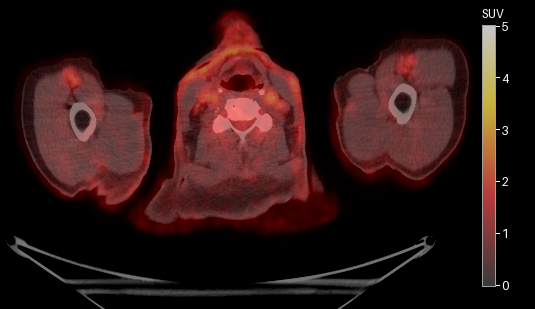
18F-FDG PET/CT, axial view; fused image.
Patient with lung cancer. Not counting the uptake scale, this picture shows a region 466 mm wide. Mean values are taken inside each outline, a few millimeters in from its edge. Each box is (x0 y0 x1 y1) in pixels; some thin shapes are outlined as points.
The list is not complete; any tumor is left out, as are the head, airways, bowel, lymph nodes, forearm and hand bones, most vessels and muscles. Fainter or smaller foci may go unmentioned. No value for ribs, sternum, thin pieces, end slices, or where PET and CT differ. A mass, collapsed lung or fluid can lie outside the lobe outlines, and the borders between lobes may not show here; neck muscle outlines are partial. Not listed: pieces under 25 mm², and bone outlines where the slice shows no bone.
Middle of the neck.
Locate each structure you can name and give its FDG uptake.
Outlined structures:
Left humerus: (389 83 415 123); SUVmean 0.3
Right humerus: (70 102 95 140); SUVmean 0.4
Cervical vertebrae (parts of two levels): (231 99 252 118) and (225 101 237 119) and outline 253,103 258,105 258,116 269,115 268,127 253,127 242,141 230,127 217,131 213,128 214,120 219,115 235,129 245,131 257,119 256,116 245,118